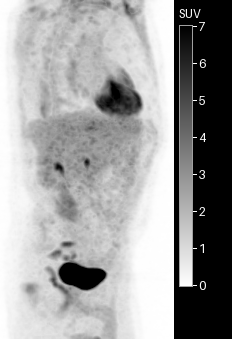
FDG PET of the trunk, maximum intensity projection, right anterior oblique view, rotated 60°, shoulders to thighs, in inverted gray scale.
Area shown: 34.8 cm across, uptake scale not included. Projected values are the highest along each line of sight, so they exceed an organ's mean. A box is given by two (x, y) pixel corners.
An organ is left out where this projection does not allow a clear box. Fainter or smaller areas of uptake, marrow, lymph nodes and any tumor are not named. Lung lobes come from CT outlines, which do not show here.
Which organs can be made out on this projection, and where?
[{"structure": "heart", "location": "(73, 68)-(145, 119)", "uptake": "peak above SUV 7, the top of the scale"}, {"structure": "liver", "location": "(26, 106)-(146, 191)", "uptake": "projected value about SUV 2.7"}, {"structure": "left kidney", "location": "(68, 128)-(106, 189)", "uptake": "peak SUV 6.3 in this picture"}, {"structure": "right kidney", "location": "(31, 130)-(70, 192)", "uptake": "peak SUV 6.9 in this picture"}, {"structure": "urinary bladder", "location": "(56, 260)-(109, 291)", "uptake": "peak above SUV 7, the top of the scale"}]
A focus of increased uptake lies in the lower neck or upper chest, left of the midline, at (121, 0)-(135, 18); peak SUV 5.4 in this picture. Focal uptake in the lower neck, left of the midline, at (102, 0)-(111, 8): peak SUV 4.1 in this picture. There is a focus of increased uptake in the lower neck, left of the midline (peak SUV 3.9 in this picture), at (90, 1)-(105, 6).
Further areas of uptake project over the abdomen or pelvis at (50, 277)-(68, 294) and (61, 241)-(73, 246); highest among them: peak SUV 5.3 in this picture.